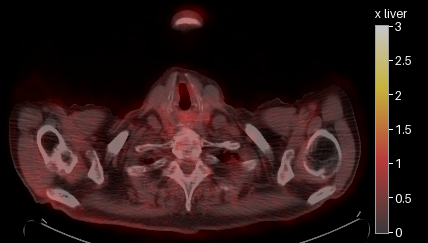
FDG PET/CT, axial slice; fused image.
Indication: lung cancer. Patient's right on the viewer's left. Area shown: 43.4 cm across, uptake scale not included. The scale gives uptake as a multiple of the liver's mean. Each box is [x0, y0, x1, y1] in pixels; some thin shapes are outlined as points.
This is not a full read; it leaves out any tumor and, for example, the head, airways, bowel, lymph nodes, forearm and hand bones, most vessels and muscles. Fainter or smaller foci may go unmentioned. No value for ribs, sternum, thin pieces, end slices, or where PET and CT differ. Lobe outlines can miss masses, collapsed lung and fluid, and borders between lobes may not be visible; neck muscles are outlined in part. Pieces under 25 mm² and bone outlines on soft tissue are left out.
Level of the thoracic inlet.
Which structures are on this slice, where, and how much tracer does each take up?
Left upper lobe at [220, 154, 227, 161]. Left thyroid lobe at [199, 104, 207, 118]. Right thyroid lobe at [162, 102, 169, 115]. Left deep back muscles, [194, 179, 216, 204], mean uptake 0.4 times the liver's. The right deep back muscles are at [159, 179, 182, 204], mean uptake 0.4 times the liver's. The left clavicle is at [247, 126, 269, 152]. Right clavicle at [108, 133, 125, 155]. The left humerus is at [303, 128, 340, 178], mean uptake 0.1 times the liver's. Right humerus [37, 124, 76, 173]: mean uptake 0.3 times the liver's. Left scapula [277, 150, 293, 184] and [309, 185, 334, 202]: mean uptake 0.3 times the liver's. The right scapula is at [48, 187, 77, 205] and [87, 153, 103, 183], mean uptake 0.3 times the liver's. Vertebrae (parts of three levels), [174, 128, 197, 140] and [172, 138, 201, 158] and outline 198,159 211,172 194,187 189,200 190,207 187,209 183,187 173,178 161,173 173,161 182,173 188,175 195,169, mean uptake 0.5 times the liver's. The right ribs are at [136, 144, 153, 152] and outline 161,159 164,159 162,164 147,169 141,175 134,175 127,170 129,167 144,166. The left ribs are at [221, 141, 239, 149] and [241, 161, 256, 170] and [223, 186, 229, 189].